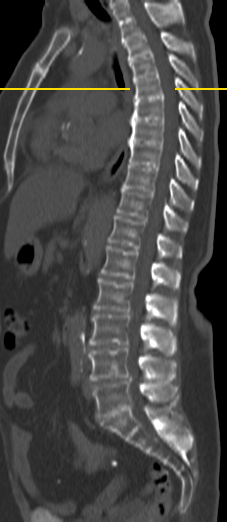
Sagittal CT along the spine; the yellow line, broken over the vertebra, marks the level of the next picture.
The line runs through the body of T6.
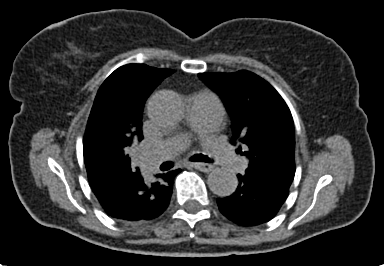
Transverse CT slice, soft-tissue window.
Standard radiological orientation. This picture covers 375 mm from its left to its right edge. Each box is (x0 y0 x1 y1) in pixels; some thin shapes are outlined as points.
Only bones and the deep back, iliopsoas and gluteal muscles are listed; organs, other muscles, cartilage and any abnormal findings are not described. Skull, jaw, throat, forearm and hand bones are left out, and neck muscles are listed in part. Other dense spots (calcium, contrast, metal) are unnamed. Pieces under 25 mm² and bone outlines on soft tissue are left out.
T6 vertebra: (176 171 208 204) and (173 210 209 226). The left 3rd rib is at (276 88 300 133). Left 4th rib: (295 168 300 185). Left 5th rib at (286 193 295 209). Left 6th rib at (266 216 283 230). Right 3rd rib: (105 54 141 76). Right 4th rib at (76 139 81 167). Right 5th rib: (79 177 89 199). Right 6th rib at (96 211 117 229). The sternum is at (181 60 206 72). The left scapula is at (289 175 331 227). The right scapula is at outline 49,158 61,167 72,197 84,211 70,200 64,182 50,168 48,164. Left deep back muscles: (196 220 225 238). Right deep back muscles: (158 220 188 236).